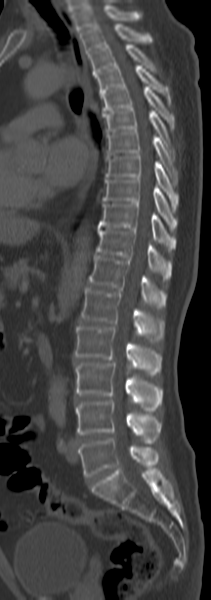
CT, side view through the middle of the spine, bone window.
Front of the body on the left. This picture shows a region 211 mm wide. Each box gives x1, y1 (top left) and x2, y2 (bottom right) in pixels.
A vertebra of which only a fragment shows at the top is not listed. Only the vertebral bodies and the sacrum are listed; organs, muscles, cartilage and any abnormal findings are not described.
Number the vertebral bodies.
Vertebral bodies, top to bottom:
- C7: x1=67 y1=0 x2=80 y2=8 (only partly shown)
- T1: x1=73 y1=8 x2=94 y2=28
- T2: x1=81 y1=28 x2=103 y2=49
- T3: x1=90 y1=49 x2=113 y2=70
- T4: x1=96 y1=69 x2=122 y2=89
- T5: x1=104 y1=88 x2=130 y2=109
- T6: x1=106 y1=109 x2=136 y2=131
- T7: x1=108 y1=132 x2=139 y2=152
- T8: x1=108 y1=156 x2=141 y2=176
- T9: x1=106 y1=180 x2=139 y2=202
- T10: x1=103 y1=204 x2=138 y2=227
- T11: x1=100 y1=231 x2=135 y2=257
- T12: x1=91 y1=258 x2=127 y2=287
- L1: x1=83 y1=291 x2=119 y2=320
- L2: x1=75 y1=327 x2=113 y2=356
- L3: x1=76 y1=363 x2=113 y2=394
- L4: x1=76 y1=402 x2=113 y2=434
- L5: x1=79 y1=439 x2=117 y2=475
- Sacrum and coccyx: x1=92 y1=468 x2=186 y2=569